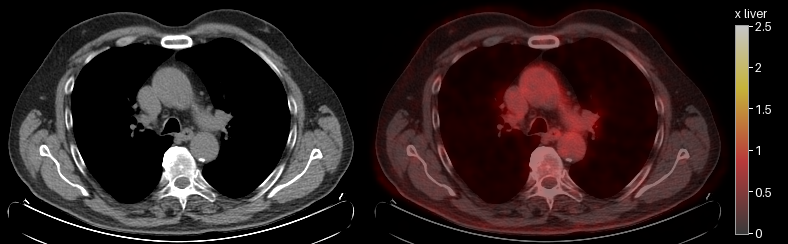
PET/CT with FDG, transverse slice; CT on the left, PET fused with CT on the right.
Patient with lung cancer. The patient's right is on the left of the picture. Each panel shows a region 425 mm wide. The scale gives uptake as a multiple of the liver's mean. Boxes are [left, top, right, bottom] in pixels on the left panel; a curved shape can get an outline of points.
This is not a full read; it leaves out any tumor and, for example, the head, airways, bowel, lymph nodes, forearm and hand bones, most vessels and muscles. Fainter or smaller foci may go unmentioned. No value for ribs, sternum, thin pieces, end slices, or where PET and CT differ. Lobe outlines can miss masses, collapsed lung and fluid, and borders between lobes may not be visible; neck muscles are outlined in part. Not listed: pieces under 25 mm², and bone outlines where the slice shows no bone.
Thoracic level.
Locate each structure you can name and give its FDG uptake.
The left lower lobe is at [203, 152, 279, 197], mean uptake 0.2 times the liver's. Right lower lobe, [91, 136, 171, 202], mean uptake 0.2 times the liver's. The left upper lobe is at [176, 39, 289, 154], mean uptake 0.2 times the liver's. Right upper lobe [71, 44, 171, 170]: mean uptake 0.2 times the liver's. Aorta [152, 67, 192, 107] and [190, 132, 219, 161]: mean uptake 0.7 times the liver's. The left deep back muscles are at [188, 197, 214, 213], mean uptake 0.3 times the liver's. Right deep back muscles [150, 198, 178, 216]: mean uptake 0.2 times the liver's. Left scapula at outline 314,149 317,149 321,153 321,156 312,159 299,177 270,196 270,192 275,187 290,181 303,171. Right scapula: outline 42,145 47,147 50,154 57,161 61,174 70,182 82,187 87,194 84,194 79,188 66,181 59,174 55,162 49,156 40,153 40,147. Sternum: [161, 35, 191, 48]. The vertebrae (parts of two levels) are at [175, 148, 193, 162] and outline 172,148 184,156 177,156 184,168 190,168 189,160 193,163 193,180 214,196 212,201 197,193 179,196 170,194 157,198 157,194 169,183 163,163 165,153 and [178, 196, 186, 207]. Right ribs: [86, 54, 94, 62] and [65, 78, 73, 93] and [65, 112, 71, 129] and [71, 147, 84, 174] and [161, 177, 165, 185]. Left ribs at [258, 51, 280, 75] and [288, 98, 296, 113] and [288, 128, 296, 147] and outline 279,167 283,167 275,181 262,194 252,199 257,195 259,191 258,187 and [196, 172, 208, 187].